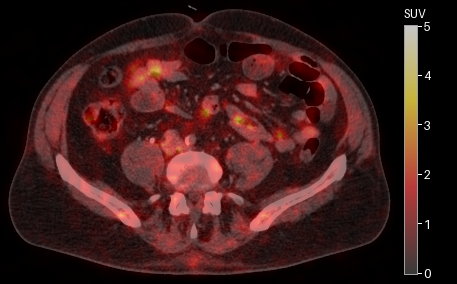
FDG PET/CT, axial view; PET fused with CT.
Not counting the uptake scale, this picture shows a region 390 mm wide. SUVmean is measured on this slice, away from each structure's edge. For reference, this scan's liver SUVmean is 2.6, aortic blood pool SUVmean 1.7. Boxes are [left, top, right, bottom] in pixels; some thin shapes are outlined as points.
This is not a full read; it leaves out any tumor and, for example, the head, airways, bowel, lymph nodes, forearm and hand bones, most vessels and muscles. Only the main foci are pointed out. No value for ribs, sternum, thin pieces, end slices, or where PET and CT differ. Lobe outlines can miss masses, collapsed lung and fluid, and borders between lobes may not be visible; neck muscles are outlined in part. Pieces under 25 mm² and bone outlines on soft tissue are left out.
Lower abdomen, at the iliac crests.
[{"structure": "left common iliac artery", "location": "[185, 134, 195, 144]"}, {"structure": "right common iliac artery", "location": "[164, 129, 177, 141]"}, {"structure": "left common iliac vein", "location": "[175, 140, 189, 150]"}, {"structure": "right common iliac vein", "location": "[162, 140, 177, 155]"}, {"structure": "left deep back muscles", "location": "[202, 216, 246, 252]", "uptake": "SUVmean about 0.8"}, {"structure": "right deep back muscles", "location": "[142, 211, 187, 252]", "uptake": "SUVmean about 0.9"}, {"structure": "left gluteus medius", "location": "outline 332,183 340,185 340,192 317,212 294,222 276,222 287,209 320,193", "uptake": "SUVmean about 0.7"}, {"structure": "right gluteus medius", "location": "outline 65,185 72,186 84,196 100,203 114,216 102,218 82,207 67,195", "uptake": "SUVmean about 0.7"}, {"structure": "left psoas", "location": "[227, 143, 271, 185]", "uptake": "SUVmean about 0.9"}, {"structure": "right psoas", "location": "[124, 142, 161, 185]", "uptake": "SUVmean about 0.8"}, {"structure": "left ilium", "location": "outline 342,154 347,158 347,167 339,180 283,210 271,220 267,229 252,230 249,227 263,208 316,184", "uptake": "SUVmean about 1.2"}, {"structure": "right ilium", "location": "outline 57,153 90,187 127,205 139,220 139,226 123,223 104,204 64,180 57,170", "uptake": "SUVmean about 1.3"}, {"structure": "vertebrae (parts of two levels)", "location": "[166, 151, 221, 181] and [205, 191, 222, 213] and [170, 193, 182, 213] and [228, 193, 242, 204] and [148, 194, 159, 203] and [176, 201, 187, 213] and [203, 201, 213, 212] and [191, 227, 196, 236]"}]